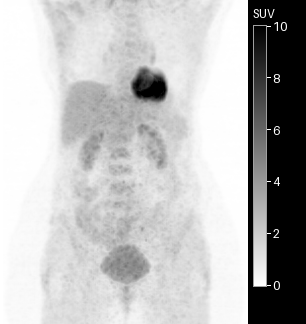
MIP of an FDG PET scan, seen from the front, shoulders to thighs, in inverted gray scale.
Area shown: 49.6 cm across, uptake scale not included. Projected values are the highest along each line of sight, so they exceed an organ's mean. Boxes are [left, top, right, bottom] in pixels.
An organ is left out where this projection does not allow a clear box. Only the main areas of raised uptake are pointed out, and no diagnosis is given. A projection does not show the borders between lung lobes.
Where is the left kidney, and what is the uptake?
At [128, 121, 172, 174]; SUV up to 4.9 here.
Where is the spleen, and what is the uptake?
At [143, 102, 189, 155]; around SUV 1.9 as projected.
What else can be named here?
Bladder: [99, 244, 150, 285]; SUV up to 5.3 here
Right kidney: [76, 126, 108, 174]; SUV up to 4.9 here
Heart: [102, 65, 168, 106]; peak above the display maximum of SUV 10